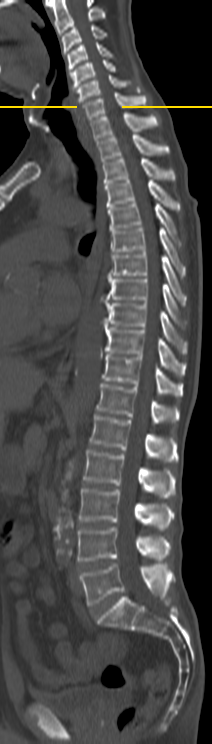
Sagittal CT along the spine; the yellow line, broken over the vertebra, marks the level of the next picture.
The line runs through the body of C7.
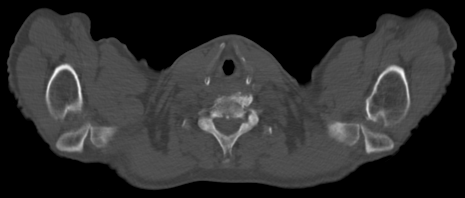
Transverse CT slice, bone window.
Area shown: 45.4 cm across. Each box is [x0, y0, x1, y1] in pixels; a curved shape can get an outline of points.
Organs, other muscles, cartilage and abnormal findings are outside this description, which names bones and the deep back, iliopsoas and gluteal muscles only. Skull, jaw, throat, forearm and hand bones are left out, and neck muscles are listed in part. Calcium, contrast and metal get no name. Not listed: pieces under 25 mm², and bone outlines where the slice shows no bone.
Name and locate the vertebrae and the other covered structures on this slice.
On this slice:
- C7 vertebra: [198, 94, 261, 154]
- Part of T1: [265, 126, 271, 133] and [182, 121, 188, 126]
- Left clavicle: [326, 122, 359, 144]
- Right clavicle: [90, 126, 117, 146]
- Left humerus: [365, 64, 410, 129]
- Right humerus: [45, 62, 85, 121]
- Left scapula: [359, 119, 392, 153]
- Right scapula: [57, 117, 91, 152]
- Left deep back muscles (part): [236, 135, 263, 163]
- Right deep back muscles (part): [184, 134, 215, 160]